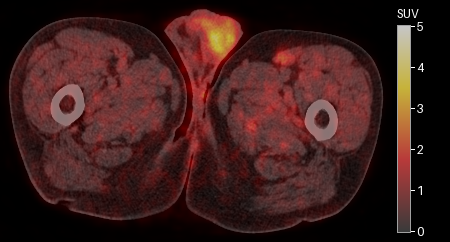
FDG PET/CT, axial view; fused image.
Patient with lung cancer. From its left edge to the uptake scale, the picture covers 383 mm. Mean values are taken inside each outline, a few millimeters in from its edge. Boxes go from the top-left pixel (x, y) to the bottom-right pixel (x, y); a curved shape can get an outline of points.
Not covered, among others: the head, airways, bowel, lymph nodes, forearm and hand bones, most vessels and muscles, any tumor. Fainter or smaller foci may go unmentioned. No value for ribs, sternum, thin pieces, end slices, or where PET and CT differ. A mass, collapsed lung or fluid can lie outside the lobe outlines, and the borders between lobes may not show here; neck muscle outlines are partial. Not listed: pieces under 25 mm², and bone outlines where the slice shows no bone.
Upper thighs.
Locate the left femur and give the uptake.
At (305, 99) to (337, 140); SUVmean about 0.5.
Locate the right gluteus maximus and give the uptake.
At (47, 142) to (101, 187); SUVmean about 0.5.
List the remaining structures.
Right femur: (50, 84) to (84, 125); SUVmean about 0.6
Left gluteus maximus: (270, 159) to (333, 207); SUVmean about 0.5